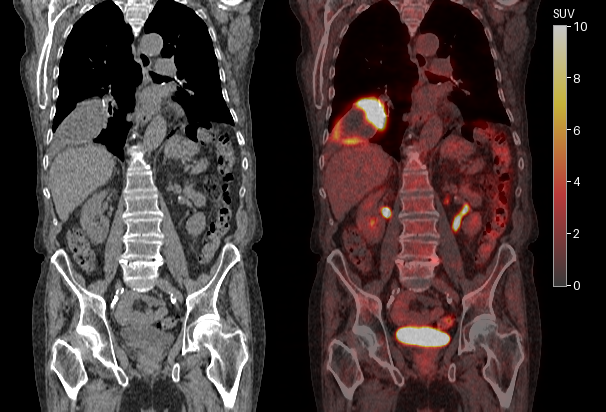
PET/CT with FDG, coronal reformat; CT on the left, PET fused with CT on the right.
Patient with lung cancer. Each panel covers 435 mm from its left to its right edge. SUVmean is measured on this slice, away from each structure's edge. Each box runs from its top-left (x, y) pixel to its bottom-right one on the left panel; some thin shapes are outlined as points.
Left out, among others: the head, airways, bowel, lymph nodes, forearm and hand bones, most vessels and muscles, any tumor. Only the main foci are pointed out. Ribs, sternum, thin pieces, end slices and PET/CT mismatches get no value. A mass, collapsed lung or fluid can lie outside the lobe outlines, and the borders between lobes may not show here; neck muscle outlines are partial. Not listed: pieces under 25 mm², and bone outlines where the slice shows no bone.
The plane lies in the middle of the trunk.
The left adrenal gland is at (163, 157) to (165, 164). Right adrenal gland at (112, 167) to (116, 175). Urinary bladder, (120, 324) to (138, 336) and (162, 333) to (173, 344), peak over SUV 10, where the scale ends. Left kidney, (185, 212) to (205, 235) and (183, 180) to (205, 207), SUVmean about 2.1. The right kidney is at (79, 189) to (115, 242), SUVmean about 1.9. Liver (48, 144) to (113, 220): SUVmean about 1.6. Left lower lobe: (187, 114) to (232, 124) and (177, 99) to (181, 106). Right lower lobe, outline (132, 64) (140, 67) (141, 78) (136, 82) (133, 93) (128, 94) (129, 100) (133, 104) (132, 108) (124, 116) (124, 121) (126, 122) (124, 124) (129, 125) (129, 128) (122, 140) (121, 160) (102, 143) (112, 132) (116, 121) (115, 110) (117, 105) (114, 92) (110, 89) (111, 84) (108, 84) (108, 89) (103, 89) (102, 87) (100, 91) (83, 93) (75, 98) (69, 94) (85, 82) (99, 81) (104, 77) (111, 77) (121, 73), SUVmean about 0.5. The right middle lobe is at outline (67, 94) (72, 97) (73, 100) (70, 100) (64, 105) (64, 108) (54, 122) (53, 128) (58, 97) (66, 96). The left upper lobe is at (144, 0) to (232, 123), SUVmean about 0.3. Right upper lobe, (58, 2) to (132, 96), SUVmean about 0.3. The pancreas is at (189, 161) to (207, 173), SUVmean about 1.6. Stomach (164, 135) to (198, 158): SUVmean about 2.0. Left atrium: (142, 96) to (155, 109). Aorta (142, 116) to (165, 151) and (141, 34) to (162, 55): SUVmean about 1.3. The left iliac vein is at outline (160, 277) (167, 279) (180, 292) (181, 301) (177, 301) (170, 291) (156, 284), SUVmean about 1.3. The portal and splenic vein is at (184, 165) to (188, 171). Pulmonary artery, (156, 60) to (174, 74), SUVmean about 1.3. Left gluteus medius (229, 262) to (247, 323): SUVmean about 0.9. Right gluteus medius, (46, 266) to (66, 342), SUVmean about 0.8. Left gluteus minimus, (218, 277) to (234, 327), SUVmean about 0.6. Right gluteus minimus outline (64, 283) (69, 285) (75, 292) (80, 305) (80, 314) (78, 315) (75, 329) (64, 338) (59, 338) (61, 333) (67, 329) (71, 317) (71, 305) (68, 301): SUVmean about 0.6. Left iliopsoas outline (160, 199) (162, 199) (170, 222) (176, 232) (189, 279) (195, 279) (199, 273) (207, 272) (216, 258) (220, 257) (218, 267) (213, 276) (207, 284) (199, 289) (188, 291) (183, 281) (178, 280) (166, 263) (165, 232) (163, 229) (164, 212) (161, 209): SUVmean about 0.8. Right iliopsoas outline (120, 200) (122, 206) (120, 213) (122, 233) (115, 271) (111, 273) (102, 291) (99, 293) (90, 291) (79, 284) (76, 280) (76, 275) (80, 275) (86, 285) (94, 283) (98, 279) (107, 278) (104, 255) (112, 221) (116, 216) (116, 208): SUVmean about 0.9. The left ilium and acetabulum are at outline (226, 242) (232, 243) (236, 247) (239, 259) (223, 275) (217, 290) (214, 304) (218, 315) (218, 323) (206, 323) (199, 327) (193, 335) (198, 347) (182, 355) (184, 322) (187, 314) (186, 298) (191, 292) (195, 292) (210, 282) (219, 267) (222, 247), SUVmean about 0.9. Left inferior pubic (ischiopubic) ramus and ischium (171, 363) to (178, 381): SUVmean about 0.9. Right ilium, acetabulum and ischium, outline (57, 249) (63, 249) (66, 253) (70, 271) (78, 284) (94, 294) (99, 294) (104, 302) (103, 314) (111, 339) (113, 357) (117, 366) (127, 376) (125, 387) (118, 383) (111, 368) (107, 368) (99, 359) (94, 357) (91, 343) (77, 329) (79, 316) (81, 315) (81, 305) (75, 290) (68, 284) (64, 275) (51, 261) (51, 257), SUVmean about 0.9. The sacrum is at (133, 287) to (150, 291). Left femur (193, 320) to (247, 409): SUVmean about 0.5. Right femur, (51, 331) to (96, 402), SUVmean about 0.6. Left humerus at (219, 0) to (240, 6). Left scapula: (218, 2) to (227, 8). Right scapula outline (50, 0) (75, 0) (75, 3) (67, 6) (53, 24) (49, 53) (45, 64) (45, 93) (47, 100) (44, 108) (42, 108) (39, 106) (37, 96) (37, 69) (43, 43) (48, 33) (48, 4): SUVmean about 0.9. Vertebrae (parts of 9 levels), (128, 0) to (148, 6) and (126, 7) to (148, 21) and (128, 22) to (141, 35) and (128, 152) to (149, 169) and (124, 172) to (155, 192) and (122, 195) to (162, 216) and (124, 217) to (162, 237) and (122, 240) to (162, 259) and (119, 260) to (162, 278), SUVmean about 1.9. The right ribs are at (115, 0) to (124, 10) and (79, 4) to (93, 12) and (64, 24) to (71, 36) and (57, 47) to (62, 57) and (53, 67) to (58, 80) and (53, 88) to (58, 98) and (50, 107) to (54, 119) and (46, 129) to (52, 143) and (43, 155) to (47, 169) and (43, 187) to (49, 196) and (53, 219) to (56, 224). Left ribs at (175, 0) to (185, 3) and (196, 9) to (205, 18) and (208, 28) to (214, 40) and (214, 49) to (220, 59) and (219, 69) to (223, 80) and (222, 90) to (227, 102) and (230, 109) to (237, 121) and (237, 133) to (243, 143) and (243, 157) to (246, 169) and (240, 187) to (244, 196).
On PET there is increased uptake at (119, 326) to (173, 347), in or next to the urinary bladder (peak over SUV 10, where the scale ends). On PET there is increased uptake at (175, 204) to (193, 231), in or next to the left kidney (peak over SUV 10, where the scale ends). On PET there is increased uptake at (94, 219) to (98, 226) and (104, 206) to (115, 218), in or next to the right kidney (highest among them: peak over SUV 10, where the scale ends).
An area of increased uptake lies in the right lung field, in or next to the right lower lobe, covering (68, 96) to (112, 134); peak over SUV 10, where the scale ends. Focal uptake in the chest, right of the midline, at (52, 116) to (85, 143): peak SUV 7.2 in this picture. There is a focus of increased uptake in the chest, left of the midline (peak SUV 2.8 in this picture), at (210, 129) to (215, 134).
There is also increased uptake at (169, 318) to (174, 323) (peak SUV 4.7 in this picture).